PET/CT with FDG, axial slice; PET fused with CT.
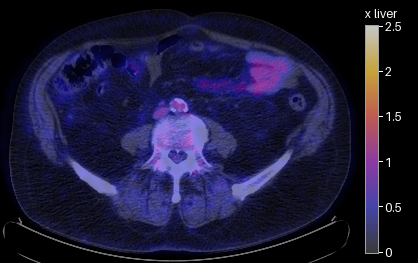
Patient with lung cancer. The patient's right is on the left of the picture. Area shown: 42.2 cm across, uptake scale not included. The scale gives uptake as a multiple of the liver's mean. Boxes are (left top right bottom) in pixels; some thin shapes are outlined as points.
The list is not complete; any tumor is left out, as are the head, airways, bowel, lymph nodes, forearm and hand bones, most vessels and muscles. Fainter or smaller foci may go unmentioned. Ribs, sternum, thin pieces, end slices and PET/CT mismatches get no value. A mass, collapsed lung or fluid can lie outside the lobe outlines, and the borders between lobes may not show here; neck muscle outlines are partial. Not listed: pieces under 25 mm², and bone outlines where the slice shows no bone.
Level of the iliac crests.
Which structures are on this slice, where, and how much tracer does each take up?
Anatomy and uptake:
- Aorta: (173 101 182 109)
- IVC: (153 107 168 118)
- Left paraspinal muscles: (183 178 234 224); about 0.4 x liver
- Right paraspinal muscles: (118 176 170 223); about 0.4 x liver
- Left psoas muscle: (208 122 234 156); about 0.3 x liver
- Right psoas muscle: (124 126 150 152); about 0.3 x liver
- Left iliac bone: outline 288,151 290,155 286,162 256,190 242,199 233,194 234,185 242,184 260,174; about 0.4 x liver
- Right iliac bone: outline 72,162 114,187 116,192 113,194 99,192 80,178
- Vertebra: (142 117 210 202); about 0.7 x liver